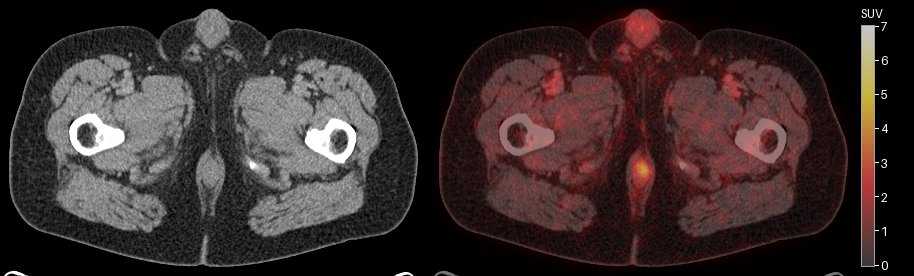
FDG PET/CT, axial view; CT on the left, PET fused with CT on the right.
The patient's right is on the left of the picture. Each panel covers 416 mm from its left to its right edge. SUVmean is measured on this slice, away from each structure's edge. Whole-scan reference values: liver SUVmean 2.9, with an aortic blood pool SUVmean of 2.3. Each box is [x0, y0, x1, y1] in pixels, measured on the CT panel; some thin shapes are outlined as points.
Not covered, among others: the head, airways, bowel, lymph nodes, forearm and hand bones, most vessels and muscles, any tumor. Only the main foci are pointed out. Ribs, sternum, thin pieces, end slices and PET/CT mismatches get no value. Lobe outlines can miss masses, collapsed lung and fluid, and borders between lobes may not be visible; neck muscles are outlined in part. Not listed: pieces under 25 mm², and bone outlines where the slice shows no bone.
Level of the upper thighs, below the pelvic bones.
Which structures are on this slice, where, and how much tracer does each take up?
Anatomy and uptake:
Left gluteus maximus: [254, 175, 360, 233]; SUVmean 0.6
Right gluteus maximus: [62, 168, 161, 227]; SUVmean 0.7
Left ischium: [248, 162, 256, 168]
Left femur: [306, 118, 355, 162]; SUVmean 1.0
Right femur: [69, 113, 123, 154]; SUVmean 0.8